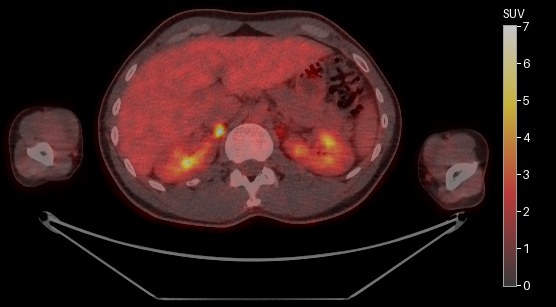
FDG PET/CT, axial slice; fused image.
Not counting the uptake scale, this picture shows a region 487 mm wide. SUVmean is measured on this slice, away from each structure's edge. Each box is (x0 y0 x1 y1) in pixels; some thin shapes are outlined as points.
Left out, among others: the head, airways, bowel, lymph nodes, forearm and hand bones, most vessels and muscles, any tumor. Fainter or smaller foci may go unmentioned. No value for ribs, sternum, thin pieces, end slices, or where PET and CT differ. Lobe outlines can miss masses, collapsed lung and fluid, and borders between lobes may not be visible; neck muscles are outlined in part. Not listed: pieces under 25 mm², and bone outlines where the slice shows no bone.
Abdomen.
Left adrenal at (278 117 288 123). Left kidney (283 128 351 171): mean SUV 2.9, above the liver. Right kidney (155 135 217 180): mean SUV 2.6, above the liver. The liver is at (120 35 331 174), mean SUV 2.0. The pancreas is at (272 88 341 123), mean SUV 1.3, below the liver. Spleen, (354 98 376 156), mean SUV 1.5, below the liver. The stomach with its contents is at (295 61 327 103), mean SUV 1.4, below the liver. Aorta, (249 104 267 120), mean SUV 1.6, below the liver. IVC, (205 101 237 127), mean SUV 1.4, below the liver. Portal or splenic vein: (206 84 219 94). Left paraspinal muscles, (262 174 340 212), mean SUV 0.5. The right paraspinal muscles are at (167 183 245 216), mean SUV 0.5. The left psoas muscle is at (275 148 280 157). Left humerus, (446 163 476 189), mean SUV 0.3. Right humerus, (28 142 53 165), mean SUV 0.4. The vertebrae (parts of two levels) are at (226 124 271 162) and (263 168 276 183) and (230 170 239 185) and (236 175 267 205), mean SUV 1.7. Right ribs: (125 66 135 80) and (113 100 119 114) and (111 127 117 144) and (125 160 134 175) and (187 180 198 185) and (149 181 164 190). The left ribs are at (357 58 368 71) and (376 90 382 101) and (382 115 387 127) and (372 145 380 159) and (347 169 359 177).
Increased uptake in or close to the left kidney lies at (323 137 332 146); SUV up to 4.7 here. On PET there is increased uptake at (181 157 196 168) and (215 125 223 136), in or next to the right kidney (highest among them: peak above the display maximum of SUV 7).